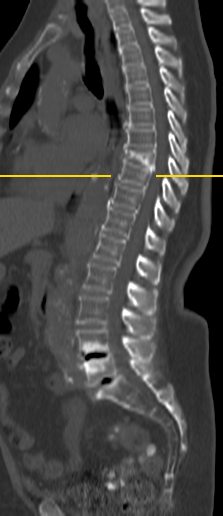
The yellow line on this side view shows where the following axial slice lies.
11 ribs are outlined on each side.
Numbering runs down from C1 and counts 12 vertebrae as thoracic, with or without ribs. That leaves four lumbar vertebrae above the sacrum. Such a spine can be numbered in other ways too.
The line crosses the T9 vertebral body.
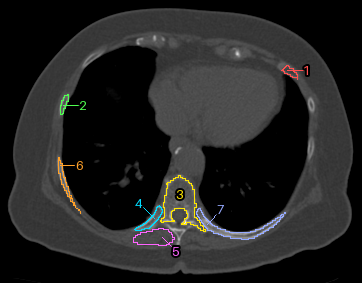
Transverse CT slice, bone window.
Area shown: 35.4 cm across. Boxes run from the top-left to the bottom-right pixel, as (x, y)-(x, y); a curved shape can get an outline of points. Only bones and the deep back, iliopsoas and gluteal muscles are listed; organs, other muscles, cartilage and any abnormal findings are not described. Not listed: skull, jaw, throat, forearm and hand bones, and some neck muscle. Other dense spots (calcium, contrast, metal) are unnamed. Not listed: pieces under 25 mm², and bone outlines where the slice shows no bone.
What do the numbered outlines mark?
1: left 6th rib
2: right 7th rib
3: T9 vertebra
4: right 9th rib
5: right deep back muscles
6: right 8th rib
7: left 9th rib
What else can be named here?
Part of T8: (166, 225)-(191, 241)
Left 7th rib: (307, 98)-(314, 113)
Left 8th rib: (307, 138)-(313, 161)
Right 6th rib: (83, 51)-(103, 68)
Left deep back muscles: (184, 231)-(223, 248)